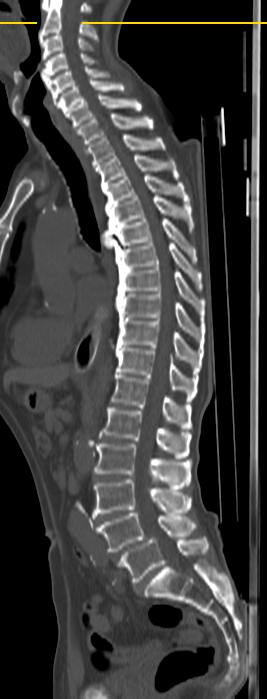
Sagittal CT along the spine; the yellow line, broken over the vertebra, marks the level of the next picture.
The line crosses the C2 vertebral body.
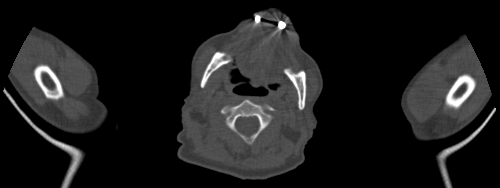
Transverse CT slice, bone window.
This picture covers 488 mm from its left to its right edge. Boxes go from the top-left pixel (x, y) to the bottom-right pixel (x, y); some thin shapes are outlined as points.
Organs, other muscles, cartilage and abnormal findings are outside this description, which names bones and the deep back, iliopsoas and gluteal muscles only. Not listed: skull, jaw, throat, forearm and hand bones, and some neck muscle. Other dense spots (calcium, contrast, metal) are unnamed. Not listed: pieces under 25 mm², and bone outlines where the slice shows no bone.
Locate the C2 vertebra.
Outline (245, 100) (273, 108) (267, 112) (270, 121) (250, 144) (242, 135) (248, 139) (257, 133) (259, 117) (254, 114) (239, 116) (234, 120) (232, 130) (222, 113) (225, 106) (236, 106).
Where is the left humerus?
At (444, 74) to (475, 110).
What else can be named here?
Right humerus: (33, 63) to (63, 100)